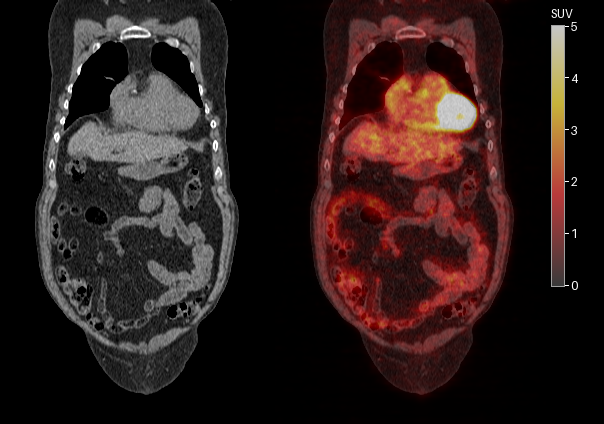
FDG PET/CT, coronal slice; left: CT; right: fused PET/CT.
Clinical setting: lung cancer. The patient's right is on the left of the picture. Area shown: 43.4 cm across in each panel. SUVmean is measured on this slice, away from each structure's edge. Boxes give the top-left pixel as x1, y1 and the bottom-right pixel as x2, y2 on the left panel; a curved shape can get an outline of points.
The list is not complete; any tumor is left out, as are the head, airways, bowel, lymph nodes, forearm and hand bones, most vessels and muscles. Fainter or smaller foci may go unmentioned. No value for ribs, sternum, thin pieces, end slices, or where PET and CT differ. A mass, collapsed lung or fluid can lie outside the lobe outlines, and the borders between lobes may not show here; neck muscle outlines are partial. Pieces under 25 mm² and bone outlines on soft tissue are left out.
The plane lies in the front part of the trunk.
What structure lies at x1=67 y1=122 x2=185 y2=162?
Liver, mean SUV 2.1.
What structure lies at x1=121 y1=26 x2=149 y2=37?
Sternum.
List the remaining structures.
Stomach with its contents: x1=118 y1=154 x2=186 y2=181; mean SUV 1.4, below the liver
Right ribs: x1=93 y1=43 x2=98 y2=50 and x1=78 y1=66 x2=81 y2=74 and x1=68 y1=84 x2=71 y2=93 and x1=63 y1=101 x2=67 y2=108 and x1=60 y1=118 x2=64 y2=123 and x1=54 y1=133 x2=58 y2=142 and x1=49 y1=159 x2=53 y2=170
Middle lobe of the right lung: x1=65 y1=81 x2=116 y2=127; mean SUV 0.4, well below the liver
Upper lobe of the left lung: x1=151 y1=45 x2=201 y2=106; mean SUV 0.3, well below the liver
Left ventricle: x1=172 y1=101 x2=194 y2=127; above the display maximum of SUV 5
Right ventricle: x1=131 y1=75 x2=177 y2=132 and x1=129 y1=84 x2=134 y2=87; mean SUV 2.5, above the liver
Left ribs: x1=175 y1=39 x2=177 y2=46 and x1=190 y1=62 x2=192 y2=72 and x1=198 y1=86 x2=201 y2=95 and x1=204 y1=105 x2=208 y2=113 and x1=210 y1=120 x2=215 y2=128 and x1=213 y1=141 x2=217 y2=151 and x1=215 y1=167 x2=221 y2=175
Upper lobe of the right lung: x1=75 y1=43 x2=127 y2=83; mean SUV 0.4, well below the liver
Heart muscle: x1=161 y1=94 x2=199 y2=130; above the display maximum of SUV 5
Right atrium: x1=110 y1=81 x2=132 y2=125; mean SUV 2.4, similar to the liver
Gallbladder: x1=74 y1=154 x2=84 y2=158